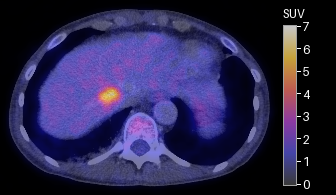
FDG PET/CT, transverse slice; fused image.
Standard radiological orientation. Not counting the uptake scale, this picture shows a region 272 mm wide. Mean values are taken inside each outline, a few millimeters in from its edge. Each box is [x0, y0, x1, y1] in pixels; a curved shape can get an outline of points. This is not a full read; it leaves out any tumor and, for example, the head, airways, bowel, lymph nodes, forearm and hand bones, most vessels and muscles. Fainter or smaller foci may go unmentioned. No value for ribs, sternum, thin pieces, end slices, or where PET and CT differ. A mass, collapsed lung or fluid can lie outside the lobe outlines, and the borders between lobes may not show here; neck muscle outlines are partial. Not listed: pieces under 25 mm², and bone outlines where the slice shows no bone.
Level of the lung bases and upper abdomen.
[{"structure": "liver", "location": "[39, 32, 223, 137]", "uptake": "SUVmean 1.7"}, {"structure": "left lower lobe", "location": "outline 230,57 242,61 254,80 252,123 248,136 220,160 192,161 181,153 176,154 166,142 166,134 177,123 177,101 184,110 186,135 191,141 206,149 210,156 209,147 216,145 222,150 220,143 228,139 233,125 229,120 230,99 221,81 224,61", "uptake": "SUVmean 0.4, well below the liver"}, {"structure": "right lower lobe", "location": "outline 76,31 88,36 82,37 62,54 38,84 35,122 43,137 57,148 81,145 78,150 59,153 52,153 56,148 53,146 47,149 49,156 25,130 25,91 44,55 and [90, 135, 99, 142] and [113, 117, 118, 126]", "uptake": "SUVmean 0.6, well below the liver"}, {"structure": "right middle lobe", "location": "[78, 29, 100, 34]"}, {"structure": "spleen", "location": "[204, 123, 217, 131]"}, {"structure": "stomach", "location": "[196, 103, 212, 126]"}, {"structure": "myocardium", "location": "[198, 51, 212, 66]"}, {"structure": "right ventricle", "location": "[175, 41, 206, 68]", "uptake": "SUVmean 0.9, below the liver"}, {"structure": "aorta", "location": "[153, 100, 177, 123]", "uptake": "SUVmean 1.1, below the liver"}, {"structure": "inferior vena cava", "location": "[112, 92, 135, 110]"}, {"structure": "left deep back muscles", "location": "[142, 161, 192, 182]", "uptake": "SUVmean 0.6"}, {"structure": "right deep back muscles", "location": "[90, 161, 134, 179]", "uptake": "SUVmean 0.6"}, {"structure": "vertebra", "location": "[118, 112, 160, 167]", "uptake": "SUVmean 2.2"}, {"structure": "right ribs", "location": "[49, 34, 64, 47] and [26, 65, 35, 78] and [19, 94, 23, 104] and [21, 126, 28, 139] and [89, 143, 121, 163] and [45, 156, 57, 165]"}, {"structure": "left ribs", "location": "[221, 38, 236, 51] and [251, 69, 259, 81] and [252, 97, 257, 108] and [248, 127, 254, 140] and [159, 144, 188, 165] and [214, 161, 226, 170]"}]
Further areas of uptake in the abdomen or pelvis: [100, 88, 118, 102]; peak SUV 6.5 in this picture.